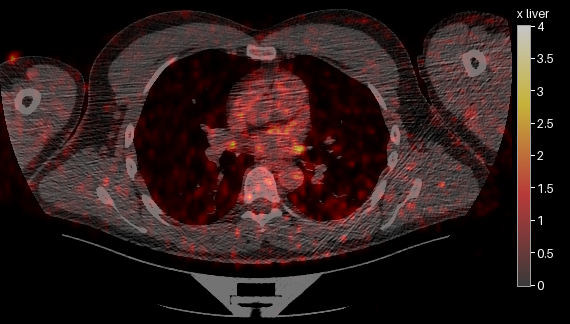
PET/CT with FDG, axial slice; PET fused with CT.
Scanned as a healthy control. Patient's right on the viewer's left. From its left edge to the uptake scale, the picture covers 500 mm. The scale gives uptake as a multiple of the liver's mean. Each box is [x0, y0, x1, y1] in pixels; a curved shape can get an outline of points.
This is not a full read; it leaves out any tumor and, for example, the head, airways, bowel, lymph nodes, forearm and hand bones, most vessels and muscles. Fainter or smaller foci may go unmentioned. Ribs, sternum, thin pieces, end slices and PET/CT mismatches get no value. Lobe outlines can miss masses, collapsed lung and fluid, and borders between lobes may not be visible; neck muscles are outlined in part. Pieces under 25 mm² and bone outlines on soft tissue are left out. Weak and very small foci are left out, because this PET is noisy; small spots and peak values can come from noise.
Chest.
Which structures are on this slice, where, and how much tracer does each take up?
On this slice:
- Left lower lobe: [288, 169, 370, 220]; mean uptake 0.5 times the liver's
- Right lower lobe: [149, 155, 252, 225]; mean uptake 0.4 times the liver's
- Left upper lobe: [279, 57, 387, 190]; mean uptake 0.3 times the liver's
- Right upper lobe: [135, 51, 258, 185]; mean uptake 0.2 times the liver's
- Left atrium: [254, 130, 290, 154]; mean uptake 0.6 times the liver's
- Right atrium: [234, 92, 243, 106]
- Aorta: [239, 94, 271, 119] and [278, 165, 303, 190]; mean uptake 0.9 times the liver's
- Junction of the right ventricular outflow tract and the main pulmonary artery: [272, 75, 302, 114]; mean uptake 0.9 times the liver's
- Pulmonary artery: [212, 144, 223, 152]
- Left deep back muscles: [268, 218, 307, 243]; mean uptake 0.3 times the liver's
- Right deep back muscles: [218, 220, 259, 245]; mean uptake 0.3 times the liver's
- Left humerus: [462, 49, 486, 76]; mean uptake 0.2 times the liver's
- Right humerus: [14, 88, 40, 114]; mean uptake 0.2 times the liver's
- Left scapula: [382, 179, 421, 228]
- Right scapula: [96, 187, 118, 211] and [121, 215, 145, 231]
- Sternum: [246, 45, 275, 59]
- Vertebra: [244, 167, 279, 202] and [243, 212, 280, 225]; mean uptake 0.9 times the liver's
- Right ribs: [144, 58, 174, 91] and [124, 124, 133, 146] and [126, 158, 136, 177] and [143, 195, 168, 225]
- Left ribs: [369, 84, 385, 108] and [391, 126, 399, 143] and [388, 152, 396, 169] and [365, 181, 385, 211]